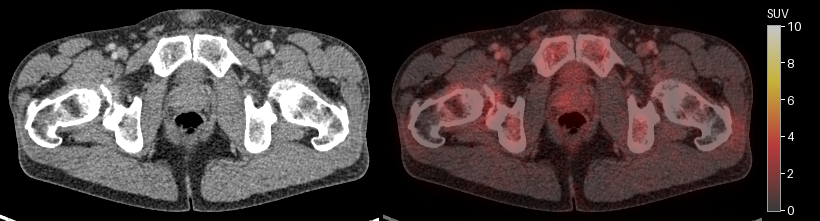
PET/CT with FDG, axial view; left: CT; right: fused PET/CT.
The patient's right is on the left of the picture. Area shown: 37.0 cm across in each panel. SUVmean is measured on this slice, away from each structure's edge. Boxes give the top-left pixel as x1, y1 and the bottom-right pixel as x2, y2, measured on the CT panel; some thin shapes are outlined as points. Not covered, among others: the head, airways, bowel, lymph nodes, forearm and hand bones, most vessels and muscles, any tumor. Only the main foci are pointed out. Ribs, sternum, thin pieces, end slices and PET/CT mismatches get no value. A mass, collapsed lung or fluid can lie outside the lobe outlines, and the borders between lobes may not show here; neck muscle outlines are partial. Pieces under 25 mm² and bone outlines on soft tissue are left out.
Pelvis.
[{"structure": "urinary bladder", "location": "x1=183 y1=69 x2=199 y2=76"}, {"structure": "left femoral artery", "location": "x1=264 y1=40 x2=272 y2=49"}, {"structure": "right femoral artery", "location": "x1=109 y1=44 x2=115 y2=49"}, {"structure": "left femoral vein", "location": "x1=253 y1=44 x2=265 y2=55"}, {"structure": "right femoral vein", "location": "x1=116 y1=47 x2=128 y2=56"}, {"structure": "left gluteus maximus", "location": "x1=204 y1=148 x2=351 y2=200", "uptake": "SUVmean 0.6"}, {"structure": "right gluteus maximus", "location": "x1=39 y1=148 x2=174 y2=198", "uptake": "SUVmean 0.6"}, {"structure": "left iliopsoas", "location": "x1=273 y1=45 x2=314 y2=84", "uptake": "SUVmean 0.7"}, {"structure": "right iliopsoas", "location": "x1=70 y1=51 x2=111 y2=76", "uptake": "SUVmean 0.7"}, {"structure": "left pubic bone", "location": "x1=193 y1=34 x2=237 y2=76", "uptake": "SUVmean 1.9"}, {"structure": "left ischium", "location": "x1=244 y1=96 x2=275 y2=152", "uptake": "SUVmean 1.6"}, {"structure": "right ischium", "location": "x1=105 y1=97 x2=141 y2=152", "uptake": "SUVmean 1.5"}, {"structure": "right pubic bone", "location": "x1=150 y1=36 x2=189 y2=76", "uptake": "SUVmean 2.1"}, {"structure": "left femur", "location": "x1=269 y1=79 x2=348 y2=150", "uptake": "SUVmean 0.8"}, {"structure": "right femur", "location": "x1=25 y1=84 x2=114 y2=147", "uptake": "SUVmean 1.0"}]